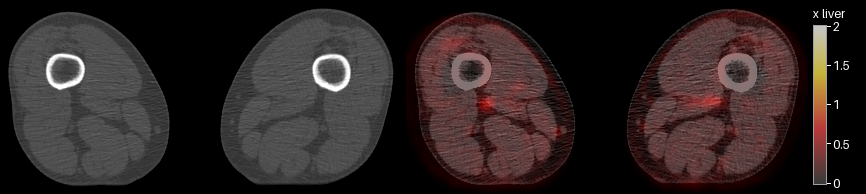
FDG PET/CT, axial view (bone window); CT on the left, PET fused with CT on the right.
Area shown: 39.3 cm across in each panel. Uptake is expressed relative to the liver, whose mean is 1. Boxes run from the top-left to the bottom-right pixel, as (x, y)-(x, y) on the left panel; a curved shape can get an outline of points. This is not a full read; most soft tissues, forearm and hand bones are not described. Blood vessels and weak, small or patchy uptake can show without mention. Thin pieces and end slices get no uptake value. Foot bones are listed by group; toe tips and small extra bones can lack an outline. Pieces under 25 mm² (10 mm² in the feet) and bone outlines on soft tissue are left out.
Thighs.
Left femur, (311, 53)-(351, 92), mean uptake 0.1 times the liver's. Right femur, (45, 53)-(85, 90), mean uptake 0.1 times the liver's.